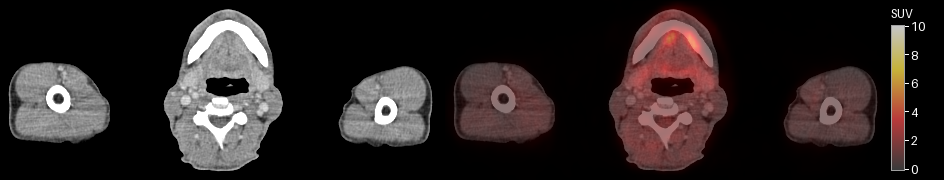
[18F]FDG PET/CT, axial view; left: CT; right: fused PET/CT.
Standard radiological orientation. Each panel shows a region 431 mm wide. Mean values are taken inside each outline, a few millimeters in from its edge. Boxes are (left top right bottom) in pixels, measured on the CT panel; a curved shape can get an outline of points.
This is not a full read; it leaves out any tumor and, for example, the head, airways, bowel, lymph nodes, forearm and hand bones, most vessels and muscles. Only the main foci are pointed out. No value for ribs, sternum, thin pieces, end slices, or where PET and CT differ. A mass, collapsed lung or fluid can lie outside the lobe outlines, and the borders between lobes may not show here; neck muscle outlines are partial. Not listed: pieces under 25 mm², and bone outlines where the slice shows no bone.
Level of the middle cervical spine.
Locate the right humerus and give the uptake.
At (46 85 69 112); SUVmean 0.7.
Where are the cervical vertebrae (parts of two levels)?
At (213 98 227 103) and outline 208,104 221,112 230,104 232,107 229,114 206,113 207,120 216,129 226,126 236,113 241,112 246,118 243,123 232,122 231,128 224,133 221,146 211,129 195,121 196,113 206,112.
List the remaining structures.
Left humerus: (375 97 396 124); SUVmean 0.7
There is a focus of increased uptake at the level of the middle of the neck, over 4 cm in front of the spine (peak SUV 4.8 in this picture), at (215 28 255 54). There is a focus of increased uptake at the level of the middle of the neck, left of the midline, in front of the spine (peak SUV 3.4 in this picture), at (213 62 254 78). A focus of increased uptake lies at the level of the middle of the neck, right of the midline, in front of the spine, at (192 66 206 82); peak SUV 3.0 in this picture.